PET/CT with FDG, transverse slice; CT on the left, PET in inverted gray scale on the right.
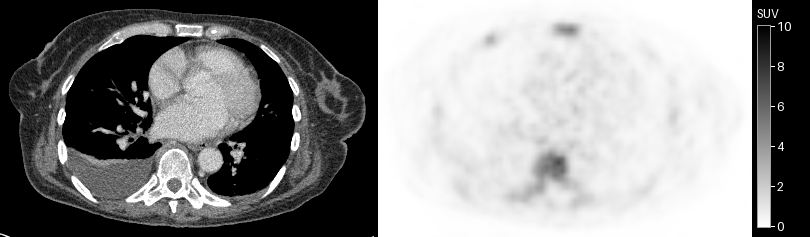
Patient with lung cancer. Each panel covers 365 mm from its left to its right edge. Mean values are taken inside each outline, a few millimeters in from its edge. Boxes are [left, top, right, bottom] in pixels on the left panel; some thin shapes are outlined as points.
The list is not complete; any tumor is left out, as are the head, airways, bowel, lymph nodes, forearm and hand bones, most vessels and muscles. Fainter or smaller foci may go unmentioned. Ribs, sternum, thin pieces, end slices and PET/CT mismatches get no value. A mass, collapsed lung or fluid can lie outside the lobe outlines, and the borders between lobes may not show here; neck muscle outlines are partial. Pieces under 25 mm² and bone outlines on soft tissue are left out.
Chest.
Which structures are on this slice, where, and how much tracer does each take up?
| Structure | Location | Uptake |
|---|---|---|
| left lower lobe | [208, 135, 289, 198] | SUVmean 0.5 |
| right lower lobe | [64, 104, 160, 157] | SUVmean 0.6 |
| right middle lobe | [67, 35, 187, 120] | SUVmean 0.5 |
| left upper lobe | outline 221,39 243,39 266,53 280,67 292,92 290,114 293,129 289,144 272,134 236,135 256,117 262,98 261,78 243,51 222,43 | SUVmean 0.5 |
| myocardium | [211, 70, 260, 123] | SUVmean 0.9 |
| left atrium | [159, 99, 227, 140] | SUVmean 1.1 |
| right atrium | [148, 52, 183, 100] | SUVmean 1.1 |
| left ventricle | [202, 81, 247, 114] | SUVmean 0.9 |
| right ventricle | [174, 45, 244, 74] | SUVmean 0.9 |
| aorta | [197, 147, 223, 172] and [185, 75, 203, 94] | SUVmean 1.2 |
| left deep back muscles | [177, 201, 220, 218] | SUVmean 0.8 |
| right deep back muscles | [128, 201, 169, 215] | SUVmean 0.8 |
| sternum | [175, 24, 202, 35] | - |
| vertebrae (parts of two levels) | [145, 149, 202, 208] and [169, 201, 176, 211] | SUVmean 2.3 outside the focus |
| right ribs | [99, 33, 123, 51] and [62, 76, 73, 94] and [57, 110, 64, 124] and [59, 142, 66, 163] and [128, 176, 157, 201] and [73, 178, 96, 201] | - |
| left ribs | [262, 45, 280, 61] and [288, 78, 298, 95] and [293, 105, 300, 120] and [291, 133, 298, 151] and [262, 167, 284, 197] and outline 194,178 203,189 227,202 227,205 213,205 204,202 199,192 192,185 191,182 | - |
There is a focus of increased uptake in the spine (peak SUV 7.0 in this picture), at [164, 155, 186, 176].